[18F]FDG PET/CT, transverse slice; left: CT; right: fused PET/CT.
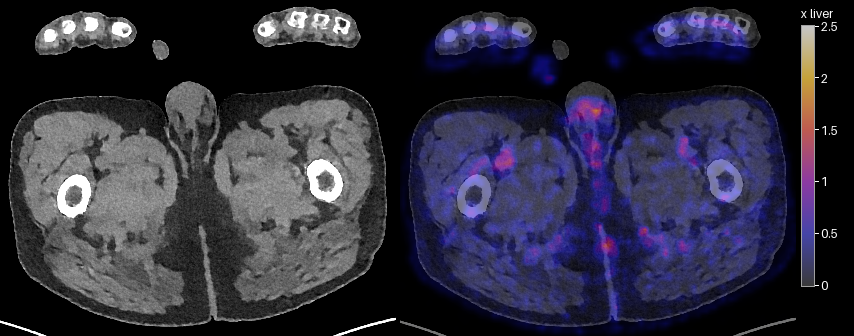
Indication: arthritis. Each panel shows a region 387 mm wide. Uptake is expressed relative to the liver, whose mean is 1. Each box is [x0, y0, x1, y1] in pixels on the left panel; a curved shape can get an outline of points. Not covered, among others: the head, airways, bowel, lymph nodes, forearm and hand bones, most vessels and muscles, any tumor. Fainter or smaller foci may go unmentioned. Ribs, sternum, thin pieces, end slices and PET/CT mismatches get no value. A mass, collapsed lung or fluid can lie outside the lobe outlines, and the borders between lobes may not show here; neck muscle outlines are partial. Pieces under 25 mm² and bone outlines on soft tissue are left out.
Upper thighs.
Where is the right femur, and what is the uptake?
At [57, 173, 91, 216]; mean uptake 0.3 times the liver's.
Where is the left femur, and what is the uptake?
At [307, 157, 343, 201]; mean uptake 0.3 times the liver's.
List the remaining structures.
Right gluteus maximus: [49, 237, 181, 310]; mean uptake 0.2 times the liver's
Left gluteus maximus: [240, 218, 354, 298]; mean uptake 0.3 times the liver's